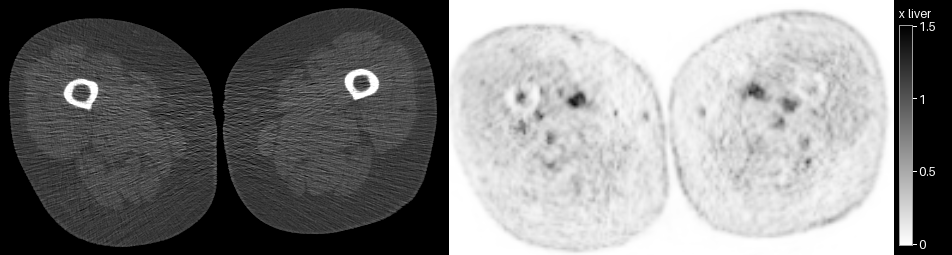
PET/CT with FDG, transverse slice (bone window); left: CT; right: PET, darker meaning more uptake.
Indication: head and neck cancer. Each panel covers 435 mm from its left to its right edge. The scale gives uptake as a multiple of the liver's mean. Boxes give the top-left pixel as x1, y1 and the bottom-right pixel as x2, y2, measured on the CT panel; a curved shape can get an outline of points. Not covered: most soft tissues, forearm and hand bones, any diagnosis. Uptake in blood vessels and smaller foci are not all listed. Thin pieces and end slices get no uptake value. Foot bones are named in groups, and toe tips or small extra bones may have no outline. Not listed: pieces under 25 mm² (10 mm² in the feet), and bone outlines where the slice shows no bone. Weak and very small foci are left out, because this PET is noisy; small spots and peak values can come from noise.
Thighs.
Left femur, x1=343 y1=68 x2=379 y2=100, mean uptake 0.2 times the liver's. The right femur is at x1=62 y1=78 x2=99 y2=110, mean uptake 0.2 times the liver's.
There is a focus of increased uptake in the right thigh (peak uptake 1.4 times the liver's mean), at x1=119 y1=92 x2=135 y2=107. Blood vessels and other physiologic uptake can look like this, as can disease.